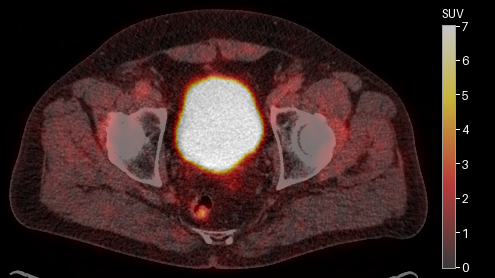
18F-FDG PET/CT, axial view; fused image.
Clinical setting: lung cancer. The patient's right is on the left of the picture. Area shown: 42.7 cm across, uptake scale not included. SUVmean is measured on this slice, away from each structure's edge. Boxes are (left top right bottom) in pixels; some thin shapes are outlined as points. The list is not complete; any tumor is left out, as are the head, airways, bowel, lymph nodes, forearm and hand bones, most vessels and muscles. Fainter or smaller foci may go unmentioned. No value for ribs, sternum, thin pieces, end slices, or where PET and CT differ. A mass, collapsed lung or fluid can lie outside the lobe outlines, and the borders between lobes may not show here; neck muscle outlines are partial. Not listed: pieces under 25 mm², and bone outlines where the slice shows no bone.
The slice passes through the pelvis.
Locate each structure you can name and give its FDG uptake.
| Structure | Location | Uptake |
|---|---|---|
| urinary bladder | (183 74 259 158) | peak above SUV 7, the top of the scale |
| left external iliac or femoral artery | (287 78 301 91) | - |
| right external iliac or femoral artery | (136 81 149 93) | - |
| left external iliac or femoral vein | (267 86 287 105) | - |
| right external iliac or femoral vein | (148 89 161 100) | - |
| left gluteus maximus | (242 178 403 251) | SUVmean 0.6 |
| right gluteus maximus | (43 177 192 250) | SUVmean 0.7 |
| left gluteus medius | (342 132 389 185) | SUVmean 0.9 |
| right gluteus medius | (43 120 95 185) | SUVmean 0.8 |
| left gluteus minimus | outline 359,117 367,121 363,148 344,171 330,174 331,166 344,154 | SUVmean 1.1 |
| right gluteus minimus | outline 77,117 84,120 90,136 119,174 100,168 77,142 74,136 | SUVmean 1.0 |
| left iliopsoas | (291 80 347 109) | SUVmean 1.0 |
| right iliopsoas | (85 83 146 111) | SUVmean 0.9 |
| left ilium and acetabulum | (270 106 333 189) | SUVmean 0.5 |
| right ilium and acetabulum | (106 107 166 186) | SUVmean 0.5 |
| sacrum | (193 227 235 243) | - |
| left femur | (301 123 336 155) | SUVmean 0.4 |
On PET there is increased uptake at (176 77 263 172), in or next to the urinary bladder (peak above SUV 7, the top of the scale).